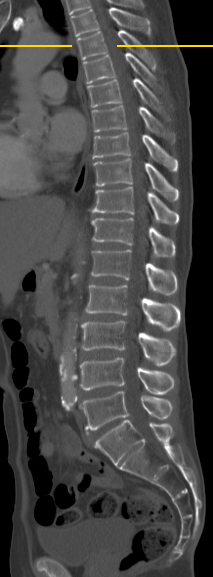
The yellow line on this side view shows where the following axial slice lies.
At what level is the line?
The slice is at T5.
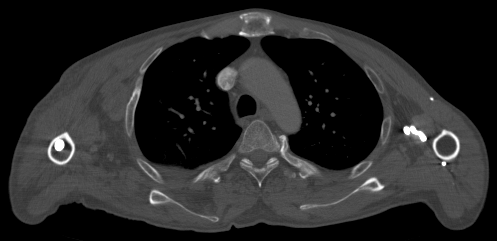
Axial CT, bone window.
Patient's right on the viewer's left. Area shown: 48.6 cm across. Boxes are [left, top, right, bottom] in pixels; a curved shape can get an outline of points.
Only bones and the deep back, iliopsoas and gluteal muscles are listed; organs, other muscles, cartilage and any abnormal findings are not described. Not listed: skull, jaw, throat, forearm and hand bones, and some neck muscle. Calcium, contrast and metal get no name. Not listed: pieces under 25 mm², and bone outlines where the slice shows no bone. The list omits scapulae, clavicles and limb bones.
[{"structure": "T5", "location": "[240, 120, 278, 151] and outline 277,160 278,165 262,178 261,185 255,177 240,165 240,163 244,163 252,168 261,169 275,163"}, {"structure": "part of T6", "location": "[285, 171, 295, 176] and [266, 157, 276, 164] and [242, 158, 251, 164]"}, {"structure": "left rib 2", "location": "[316, 32, 333, 42]"}, {"structure": "left rib 3", "location": "[365, 66, 382, 93]"}, {"structure": "left rib 4", "location": "[382, 117, 390, 144]"}, {"structure": "left rib 5", "location": "[349, 162, 372, 177]"}, {"structure": "left rib 6", "location": "outline 281,136 285,138 287,152 314,167 319,174 302,177 300,169 279,154"}, {"structure": "right rib 3", "location": "[140, 48, 162, 73]"}, {"structure": "right rib 4", "location": "[125, 102, 134, 136]"}, {"structure": "right rib 5", "location": "[137, 160, 162, 182]"}, {"structure": "right rib 6", "location": "outline 232,155 234,157 226,169 221,170 218,167 215,169 215,173 219,177 218,181 216,182 208,176 200,177 196,181 199,174 205,169 211,166 218,166"}, {"structure": "sternum", "location": "[238, 12, 273, 36]"}, {"structure": "left paraspinal muscles", "location": "[265, 174, 302, 201]"}, {"structure": "right paraspinal muscles", "location": "[217, 174, 255, 205]"}]